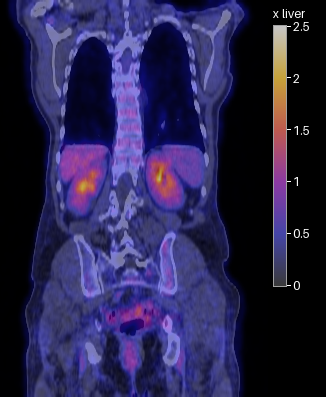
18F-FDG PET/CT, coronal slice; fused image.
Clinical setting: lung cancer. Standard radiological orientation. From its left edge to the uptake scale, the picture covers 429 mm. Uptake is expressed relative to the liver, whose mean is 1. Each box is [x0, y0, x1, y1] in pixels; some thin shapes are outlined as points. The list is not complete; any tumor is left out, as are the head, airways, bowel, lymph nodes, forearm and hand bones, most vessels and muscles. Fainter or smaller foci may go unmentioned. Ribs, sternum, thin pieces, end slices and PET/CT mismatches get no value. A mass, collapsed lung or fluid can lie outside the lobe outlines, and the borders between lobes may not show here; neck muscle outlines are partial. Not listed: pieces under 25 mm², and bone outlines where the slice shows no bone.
The plane lies in the back part of the trunk.
| Structure | Location | Uptake |
|---|---|---|
| left kidney | [146, 150, 185, 208] | mean uptake 1.1 times the liver's |
| right kidney | [67, 159, 106, 215] | mean uptake 1.1 times the liver's |
| liver | [61, 144, 107, 180] | mean uptake on this slice 1.0 times the whole liver's mean |
| left lower lobe | [140, 31, 203, 149] | mean uptake 0.2 times the liver's |
| right lower lobe | [64, 66, 113, 149] | mean uptake 0.2 times the liver's |
| left upper lobe | [154, 25, 178, 33] | - |
| right upper lobe | [70, 38, 110, 74] | mean uptake 0.2 times the liver's |
| spleen | [163, 144, 203, 187] | mean uptake 0.7 times the liver's |
| aorta | [144, 88, 148, 105] | - |
| left deep back muscles | [132, 213, 162, 249] and [130, 0, 148, 33] | mean uptake 0.3 times the liver's |
| right deep back muscles | [106, 6, 123, 37] and [98, 234, 116, 246] | mean uptake 0.4 times the liver's |
| left gluteus maximus | [186, 284, 224, 343] and [195, 372, 201, 390] | mean uptake 0.3 times the liver's |
| right gluteus maximus | [41, 281, 74, 330] | mean uptake 0.3 times the liver's |
| left gluteus medius | [175, 238, 203, 293] | mean uptake 0.3 times the liver's |
| right gluteus medius | [52, 238, 80, 299] | mean uptake 0.3 times the liver's |
| right psoas | outline 106,181 109,181 109,183 104,200 104,205 101,209 101,212 97,212 97,206 102,199 | - |
| left ilium | [160, 231, 176, 293] | mean uptake 0.7 times the liver's |
| left hip bone | [163, 316, 179, 365] | mean uptake 0.4 times the liver's |
| right ilium | [74, 234, 100, 296] | mean uptake 0.5 times the liver's |
| right ischium | [86, 341, 100, 365] | - |
| right hip bone | [95, 322, 99, 330] | - |
| sacrum | [96, 253, 160, 293] | mean uptake 0.5 times the liver's |
| right clavicle | [59, 0, 71, 8] | - |
| left scapula | outline 226,9 226,12 229,13 229,18 221,30 217,30 214,34 214,55 204,87 204,78 213,52 212,41 208,33 205,33 204,30 196,30 193,25 199,25 200,28 214,31 | - |
| right scapula | outline 46,25 51,25 53,30 58,31 59,34 62,31 66,31 67,28 70,31 69,37 59,40 54,50 55,83 60,91 60,96 56,93 53,83 53,44 46,30 and [31, 0, 52, 15] | mean uptake 0.2 times the liver's |
| vertebrae (parts of 18 levels) | [123, 0, 128, 5] and [124, 13, 127, 18] and [125, 22, 128, 27] and [124, 31, 131, 40] and [108, 34, 113, 40] and [117, 34, 143, 49] and [113, 47, 123, 58] and [131, 47, 137, 58] and [115, 63, 134, 77] and [114, 78, 136, 93] and [116, 91, 137, 105] and [117, 106, 139, 121] and [117, 119, 141, 133] and [115, 134, 142, 152] and [112, 153, 141, 171] and [113, 172, 121, 183] and [131, 172, 137, 183] and [109, 191, 117, 205] and [124, 191, 143, 218] and [99, 206, 113, 221] and [132, 206, 135, 215] and [113, 209, 116, 215] and [113, 213, 127, 230] and [108, 225, 111, 230] and [121, 231, 132, 243] and outline 126,244 129,244 129,246 132,247 133,250 137,250 137,252 140,253 140,255 135,255 134,252 124,252 123,255 119,255 118,258 116,258 115,253 121,253 122,250 125,249 | mean uptake 0.7 times the liver's |
| right ribs | [77, 31, 105, 43] and [108, 47, 113, 52] and [70, 50, 76, 58] and [112, 59, 115, 68] and [65, 66, 69, 77] and [112, 75, 113, 80] and [64, 84, 66, 93] and [62, 106, 64, 118] and [60, 125, 63, 140] and [56, 153, 58, 162] and [56, 181, 59, 190] and [60, 203, 63, 208] | - |
| left ribs | [154, 16, 180, 27] and [145, 31, 150, 37] and [184, 34, 191, 43] and [138, 47, 143, 52] and [188, 50, 194, 58] and [136, 63, 139, 71] and [190, 66, 195, 74] and [191, 81, 196, 93] and [195, 100, 199, 115] and [200, 125, 205, 137] and [205, 153, 208, 165] and [202, 188, 205, 196] | - |
Increased uptake in or close to the left kidney lies at [157, 175, 160, 180]; peak uptake 2.3 times the liver's mean. Increased uptake in or close to the right kidney lies at [82, 184, 83, 190]; peak uptake 2.1 times the liver's mean.